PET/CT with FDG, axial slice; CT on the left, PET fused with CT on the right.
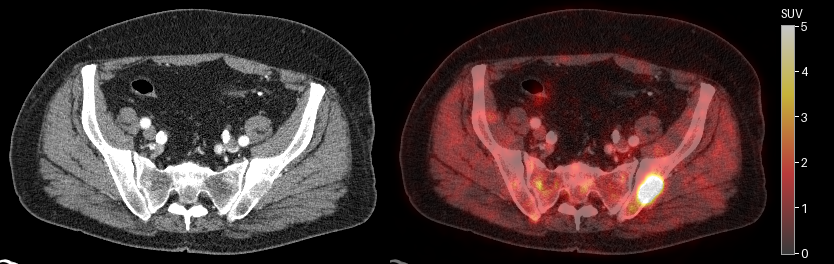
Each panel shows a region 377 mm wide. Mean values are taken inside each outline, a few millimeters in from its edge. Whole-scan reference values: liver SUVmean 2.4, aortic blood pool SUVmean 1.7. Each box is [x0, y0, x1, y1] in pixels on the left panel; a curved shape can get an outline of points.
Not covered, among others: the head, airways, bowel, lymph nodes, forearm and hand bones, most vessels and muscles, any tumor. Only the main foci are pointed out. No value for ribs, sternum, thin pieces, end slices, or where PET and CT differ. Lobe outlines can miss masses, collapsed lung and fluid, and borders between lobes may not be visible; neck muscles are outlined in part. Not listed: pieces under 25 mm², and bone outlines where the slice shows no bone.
The slice passes through the pelvis.
[{"structure": "left iliac artery", "location": "[239, 135, 248, 145]"}, {"structure": "right iliac artery", "location": "[140, 118, 150, 127]"}, {"structure": "left iliac vein", "location": "[225, 140, 238, 151]"}, {"structure": "right iliac vein", "location": "[143, 128, 155, 139]"}, {"structure": "left deep back muscles", "location": "[194, 217, 221, 231]", "uptake": "SUVmean 0.6"}, {"structure": "right deep back muscles", "location": "[152, 211, 182, 231]", "uptake": "SUVmean 0.8"}, {"structure": "left gluteus maximus", "location": "[240, 188, 338, 233]", "uptake": "SUVmean 0.9"}, {"structure": "right gluteus maximus", "location": "outline 43,162 124,209 130,217 130,227 117,227 55,199 46,187", "uptake": "SUVmean 0.8"}, {"structure": "left gluteus medius", "location": "outline 334,111 341,114 347,131 344,170 327,181 266,201 265,195 271,186 325,142", "uptake": "SUVmean 1.2"}, {"structure": "right gluteus medius", "location": "[43, 92, 113, 190]", "uptake": "SUVmean 1.1"}, {"structure": "left gluteus minimus", "location": "outline 323,102 327,103 328,114 321,141 310,153 294,161 313,136 317,112", "uptake": "SUVmean 1.0"}, {"structure": "right gluteus minimus", "location": "[71, 82, 90, 145]", "uptake": "SUVmean 1.0"}, {"structure": "left iliopsoas", "location": "[245, 92, 308, 156]", "uptake": "SUVmean 1.0"}, {"structure": "right iliopsoas", "location": "[94, 91, 138, 148]", "uptake": "SUVmean 1.1"}, {"structure": "left ilium", "location": "outline 313,83 321,85 324,94 316,109 312,136 307,145 265,186 255,205 242,218 231,221 228,215 245,185 249,163 254,158 275,157 291,144 308,113", "uptake": "SUVmean 1.4 away from the focus"}, {"structure": "right ilium", "location": "outline 88,65 94,66 96,124 109,145 130,152 133,176 144,197 147,219 132,213 123,201 105,157 83,127 83,78 80,71", "uptake": "SUVmean 1.3"}, {"structure": "sacrum", "location": "[134, 157, 245, 213] and [168, 203, 207, 228]", "uptake": "SUVmean 1.7"}]
Focal uptake at the edge of the left ilium, at [248, 175, 272, 203]: peak above SUV 5, the top of the scale.